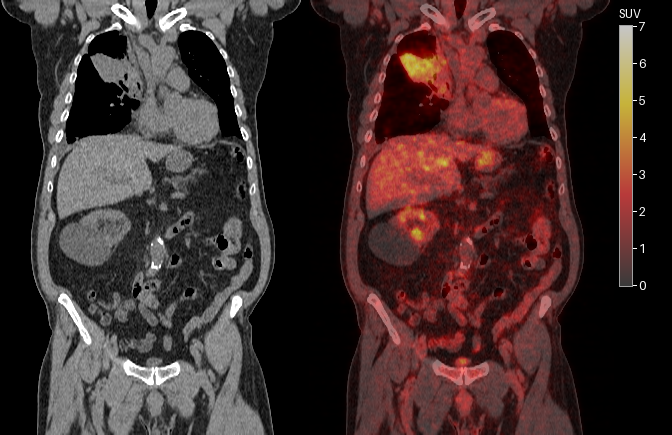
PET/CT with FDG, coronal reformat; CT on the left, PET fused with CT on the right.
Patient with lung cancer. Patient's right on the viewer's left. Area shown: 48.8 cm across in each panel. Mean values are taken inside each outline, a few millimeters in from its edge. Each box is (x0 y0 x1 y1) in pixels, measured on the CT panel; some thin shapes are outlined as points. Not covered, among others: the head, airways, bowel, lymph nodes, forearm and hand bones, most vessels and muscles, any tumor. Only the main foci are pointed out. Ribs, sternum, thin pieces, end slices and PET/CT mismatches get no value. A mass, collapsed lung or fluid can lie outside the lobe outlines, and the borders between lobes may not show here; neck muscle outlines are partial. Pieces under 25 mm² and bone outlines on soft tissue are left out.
The plane lies in the middle of the trunk.
Urinary bladder, (146 358 161 365), SUVmean 3.1. Right kidney, (79 208 130 246), SUVmean 2.2. Liver (56 135 180 218): SUVmean 2.4. Left upper lobe (178 30 240 136): SUVmean 0.5. The pancreas is at (173 167 207 192), SUVmean 0.9. Stomach, (165 148 192 171), SUVmean 2.8; within 1 cm of its outline or inside it: peak SUV 4.4 in this picture. The left thyroid lobe is at (154 0 166 18). Right thyroid lobe at (134 0 148 23). The myocardium is at outline 187,97 202,97 214,105 217,111 219,128 212,140 203,141 202,143 188,143 187,141 178,140 174,136 171,120 190,139 203,139 210,134 213,128 210,109 205,104 185,104 184,99, SUVmean 1.8. The right atrium is at (137 99 169 134), SUVmean 1.5. The left ventricle is at (171 101 212 138), SUVmean 1.7. The aorta is at (151 47 175 78) and (150 232 164 267) and (159 88 175 108), SUVmean 1.6. Left external iliac or femoral artery at (192 337 202 348). The right common iliac artery is at (146 268 155 276). The right external iliac artery is at (110 334 116 342). Left external iliac or femoral vein at outline 190,343 192,343 198,351 200,358 199,368 203,374 198,374 199,367 190,353 190,349 188,348. The right external iliac or femoral vein is at (112 341 117 353). The inferior vena cava is at (143 133 150 138). The portal and splenic vein is at (171 191 184 198). Pulmonary artery, (164 67 187 89), SUVmean 1.5. Right gluteus minimus: (62 309 70 331). Left iliopsoas (203 304 231 372): SUVmean 0.9. Right iliopsoas (79 311 109 381): SUVmean 1.1. Left pubic bone (155 362 179 385): SUVmean 1.9. Left ilium, (230 294 241 318), SUVmean 1.4. Right pubic bone, (121 360 153 385), SUVmean 2.0. The right ilium is at outline 61,292 67,294 90,337 89,344 84,342 79,328 68,309 58,301, SUVmean 1.5. Left clavicle, (159 7 185 29), SUVmean 1.0. Right clavicle (112 4 138 27): SUVmean 0.9. Right ribs at (105 22 120 31) and (86 36 93 42) and (74 54 80 65) and (70 73 75 81) and (65 94 70 102) and (61 111 67 121) and (56 129 62 141) and (51 156 55 166) and (48 180 51 190). The left ribs are at (180 24 194 31) and (206 32 213 38) and (220 49 226 59) and (227 67 233 76) and (230 86 236 96) and (235 105 240 115) and (240 127 247 140) and (247 157 250 168) and (249 184 254 192).
On PET there is increased uptake at (102 229 111 239) and (111 214 114 218), in or next to the right kidney (brightest of these: peak SUV 5.2 in this picture).
Increased uptake in the chest, right of the midline covers (91 52 136 81) (peak SUV 5.8 in this picture). Focal uptake in the chest, right of the midline, at (131 88 135 91): peak SUV 3.5 in this picture.